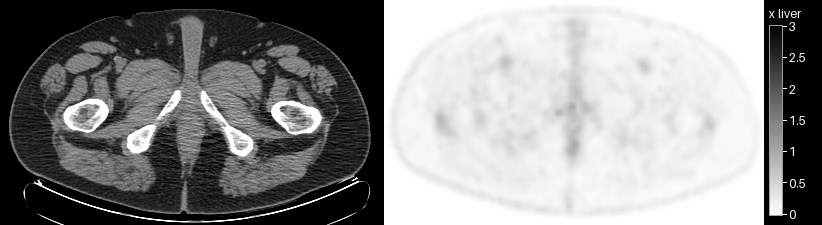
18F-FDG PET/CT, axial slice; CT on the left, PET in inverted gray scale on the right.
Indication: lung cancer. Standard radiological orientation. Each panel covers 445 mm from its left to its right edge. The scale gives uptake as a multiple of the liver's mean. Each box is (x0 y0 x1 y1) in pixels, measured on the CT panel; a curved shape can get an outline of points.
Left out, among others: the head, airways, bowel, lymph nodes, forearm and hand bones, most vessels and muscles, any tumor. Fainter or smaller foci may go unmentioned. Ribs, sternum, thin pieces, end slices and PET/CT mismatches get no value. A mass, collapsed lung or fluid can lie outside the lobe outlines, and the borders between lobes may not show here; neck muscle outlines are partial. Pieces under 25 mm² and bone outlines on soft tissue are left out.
Pelvic level.
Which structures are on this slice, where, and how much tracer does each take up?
[{"structure": "left gluteus maximus", "location": "(222 143 320 194)", "uptake": "mean uptake 0.2 times the liver's"}, {"structure": "right gluteus maximus", "location": "(56 139 153 189)", "uptake": "mean uptake 0.2 times the liver's"}, {"structure": "left iliopsoas", "location": "(273 78 288 98)", "uptake": "mean uptake 0.2 times the liver's"}, {"structure": "right iliopsoas", "location": "(94 77 108 98)", "uptake": "mean uptake 0.3 times the liver's"}, {"structure": "left inferior pubic (ischiopubic) ramus and ischium", "location": "outline 201,91 231,127 250,137 252,148 246,155 239,156 230,149 227,136 204,108 199,95", "uptake": "mean uptake 0.4 times the liver's"}, {"structure": "right ischium", "location": "(127 124 155 153)", "uptake": "mean uptake 0.4 times the liver's"}, {"structure": "right inferior pubic (ischiopubic) ramus", "location": "outline 176,91 180,91 178,101 171,110 161,119 157,120 157,117"}, {"structure": "left femur", "location": "(271 101 320 134)", "uptake": "mean uptake 0.2 times the liver's"}, {"structure": "right femur", "location": "(63 99 108 132)", "uptake": "mean uptake 0.3 times the liver's"}]